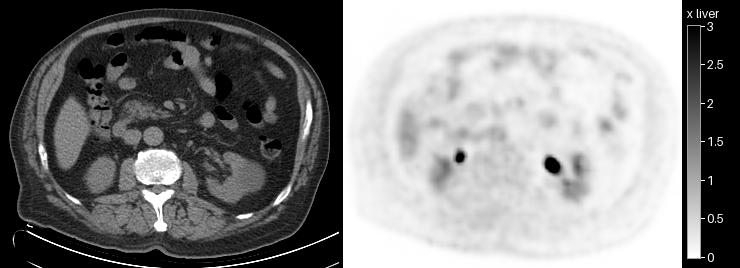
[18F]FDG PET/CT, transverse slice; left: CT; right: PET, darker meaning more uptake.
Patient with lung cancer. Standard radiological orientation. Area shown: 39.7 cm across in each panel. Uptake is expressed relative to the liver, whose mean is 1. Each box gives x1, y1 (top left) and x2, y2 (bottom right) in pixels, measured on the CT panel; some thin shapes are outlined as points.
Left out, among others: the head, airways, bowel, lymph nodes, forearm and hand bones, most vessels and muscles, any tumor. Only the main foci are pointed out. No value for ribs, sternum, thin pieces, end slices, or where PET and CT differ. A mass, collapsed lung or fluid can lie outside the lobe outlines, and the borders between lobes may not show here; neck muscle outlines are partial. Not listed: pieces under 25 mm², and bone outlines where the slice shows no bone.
Abdomen.
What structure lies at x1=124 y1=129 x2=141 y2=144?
IVC.
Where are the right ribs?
At x1=39 y1=148 x2=46 y2=167 and x1=67 y1=195 x2=79 y2=204.
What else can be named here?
Right kidney: x1=87 y1=158 x2=115 y2=191; about 1.3 x liver
Aorta: x1=143 y1=127 x2=162 y2=145; about 0.9 x liver
Left psoas muscle: x1=183 y1=165 x2=196 y2=192; about 0.3 x liver
Left ribs: x1=274 y1=186 x2=290 y2=205 and x1=237 y1=214 x2=251 y2=218
Vertebra: x1=135 y1=150 x2=179 y2=184 and outline 167,191 172,192 160,207 161,219 165,224 165,229 160,231 155,227 158,219 156,210 145,197 145,192 159,195; about 0.6 x liver
Right paraspinal muscles: x1=94 y1=203 x2=154 y2=232; about 0.5 x liver
Left paraspinal muscles: x1=165 y1=202 x2=220 y2=238; about 0.4 x liver
Liver: x1=53 y1=97 x2=89 y2=168; mean uptake on this slice 0.8 times the whole liver's mean
Left kidney: x1=207 y1=151 x2=262 y2=201; about 1.0 x liver
Right psoas muscle: x1=119 y1=160 x2=133 y2=189; about 0.5 x liver
Pancreas: x1=124 y1=100 x2=166 y2=118; about 0.6 x liver
Increased uptake in or close to the left kidney lies at x1=202 y1=157 x2=217 y2=173; peak above the display maximum of 3 x liver. Increased uptake in or close to the right kidney lies at x1=112 y1=151 x2=121 y2=162; peak above the display maximum of 3 x liver.